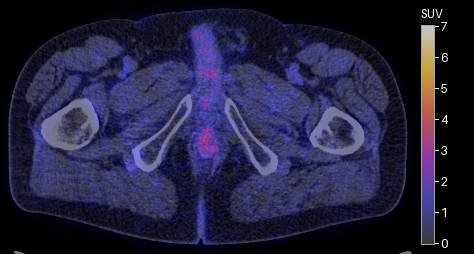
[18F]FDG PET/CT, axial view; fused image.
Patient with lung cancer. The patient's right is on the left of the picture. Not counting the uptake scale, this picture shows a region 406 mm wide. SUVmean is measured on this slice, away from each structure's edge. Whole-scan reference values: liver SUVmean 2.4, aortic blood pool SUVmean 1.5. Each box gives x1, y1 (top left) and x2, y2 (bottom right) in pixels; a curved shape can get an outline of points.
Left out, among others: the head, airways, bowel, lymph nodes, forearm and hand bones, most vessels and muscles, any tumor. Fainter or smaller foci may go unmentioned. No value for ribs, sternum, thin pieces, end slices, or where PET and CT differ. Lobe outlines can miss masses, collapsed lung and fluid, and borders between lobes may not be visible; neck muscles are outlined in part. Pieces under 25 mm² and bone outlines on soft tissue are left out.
Pelvis.
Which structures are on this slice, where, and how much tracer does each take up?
On this slice:
- Left gluteus maximus: x1=232 y1=162 x2=376 y2=221; SUVmean 0.6
- Right gluteus maximus: x1=35 y1=151 x2=174 y2=215; SUVmean 0.6
- Left iliopsoas: x1=315 y1=100 x2=324 y2=107
- Right iliopsoas: x1=86 y1=84 x2=105 y2=106; SUVmean 0.8
- Left inferior pubic (ischiopubic) ramus and ischium: outline 226,99 233,102 254,138 276,156 273,172 263,175 252,163 248,150 226,115; SUVmean 0.6
- Right inferior pubic (ischiopubic) ramus and ischium: outline 188,94 191,96 190,112 167,140 159,163 151,170 141,169 135,163 132,150 164,127; SUVmean 0.7
- Left femur: x1=311 y1=107 x2=364 y2=155; SUVmean 0.6
- Right femur: x1=40 y1=99 x2=98 y2=151; SUVmean 0.4